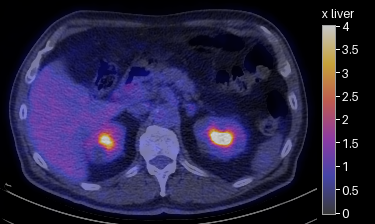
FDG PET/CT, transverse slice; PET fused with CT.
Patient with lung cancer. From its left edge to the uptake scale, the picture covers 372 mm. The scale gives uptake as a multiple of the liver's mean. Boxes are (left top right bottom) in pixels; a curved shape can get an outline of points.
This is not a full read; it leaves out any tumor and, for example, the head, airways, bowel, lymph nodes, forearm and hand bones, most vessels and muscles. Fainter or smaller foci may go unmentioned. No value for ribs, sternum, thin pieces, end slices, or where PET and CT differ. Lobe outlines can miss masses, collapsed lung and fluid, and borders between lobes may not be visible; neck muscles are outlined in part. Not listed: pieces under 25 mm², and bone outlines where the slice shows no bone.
Abdomen.
Structures:
- Left adrenal: (182 101 201 116)
- Gallbladder: (63 55 95 80); about 0.4 x liver
- Left kidney: (193 117 245 156); about 2.2 x liver
- Right kidney: (86 123 125 161); about 1.9 x liver
- Liver: (28 60 126 181); here 1.1 times the whole liver's mean
- Pancreas: (152 67 196 97); about 0.6 x liver
- Spleen: (251 135 281 171)
- Stomach with its contents: (138 57 164 76) and (193 41 208 51); about 0.3 x liver
- Aorta: (154 103 177 126); about 0.8 x liver
- IVC: (127 103 148 113)
- Portal or splenic vein: (129 86 148 97) and (184 94 190 99)
- Left paraspinal muscles: (168 174 226 201); about 0.3 x liver
- Right paraspinal muscles: (103 177 157 200); about 0.3 x liver
- Vertebra: (140 127 178 161) and outline 173,162 175,164 174,171 167,176 164,183 164,195 161,195 159,181 148,171 147,164 161,170; about 0.5 x liver
- Right ribs: (26 65 34 82) and (20 104 25 118) and (33 153 46 169) and (125 166 138 176) and (81 183 99 189)
- Left ribs: (289 93 296 109) and (282 140 291 157) and (179 158 206 176) and (233 178 252 186)
On PET there is increased uptake at (208 127 234 146), in or next to the left kidney (peak above the display maximum of 4 x liver). On PET there is increased uptake at (98 132 114 149), in or next to the right kidney (peak above the display maximum of 4 x liver).